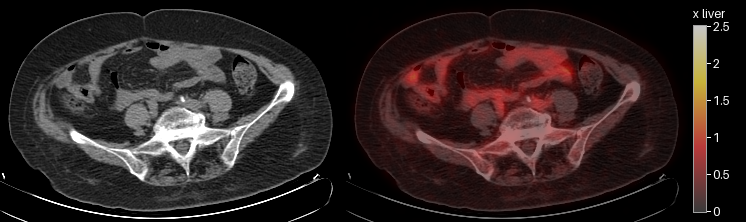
[18F]FDG PET/CT, transverse slice; left: CT; right: fused PET/CT.
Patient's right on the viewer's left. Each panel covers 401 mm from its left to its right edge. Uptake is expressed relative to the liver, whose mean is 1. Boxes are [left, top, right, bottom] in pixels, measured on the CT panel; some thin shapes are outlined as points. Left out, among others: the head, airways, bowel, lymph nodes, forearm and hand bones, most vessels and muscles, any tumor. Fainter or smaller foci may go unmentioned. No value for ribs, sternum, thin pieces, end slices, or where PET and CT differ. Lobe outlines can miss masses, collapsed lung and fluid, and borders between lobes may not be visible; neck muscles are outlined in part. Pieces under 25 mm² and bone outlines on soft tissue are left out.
Level of the iliac crests.
Anatomy and uptake:
- Left iliac artery: [180, 95, 202, 105]
- Right iliac artery: [147, 98, 156, 107]
- Left iliac vein: [176, 101, 200, 110]
- Right iliac vein: [149, 107, 157, 116]
- Left deep back muscles: [193, 155, 222, 179]; mean uptake 0.2 times the liver's
- Right deep back muscles: [149, 161, 183, 185]; mean uptake 0.2 times the liver's
- Left gluteus medius: outline 280,103 283,104 283,109 279,116 249,145 241,147 248,130; mean uptake 0.2 times the liver's
- Right gluteus medius: [81, 145, 124, 167]
- Left psoas: [204, 90, 229, 119]; mean uptake 0.2 times the liver's
- Left iliopsoas: [235, 117, 248, 124]
- Right psoas: [126, 104, 148, 129]; mean uptake 0.3 times the liver's
- Right iliacus: [107, 143, 124, 146]
- Left ilium: outline 287,81 293,85 290,99 274,105 246,129 230,167 222,155 232,138 232,131 250,123 263,112 275,98 280,86; mean uptake 0.3 times the liver's
- Right ilium: outline 72,130 106,147 130,151 146,167 143,179 132,173 126,163 113,153 75,141 70,134; mean uptake 0.4 times the liver's
- Sacrum: outline 202,122 206,128 230,132 211,143 197,145 188,162 187,171 169,151 155,155 132,151 149,141 161,128 190,127; mean uptake 0.4 times the liver's
- Vertebra: [156, 108, 203, 127]; mean uptake 0.3 times the liver's